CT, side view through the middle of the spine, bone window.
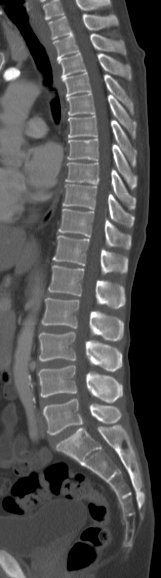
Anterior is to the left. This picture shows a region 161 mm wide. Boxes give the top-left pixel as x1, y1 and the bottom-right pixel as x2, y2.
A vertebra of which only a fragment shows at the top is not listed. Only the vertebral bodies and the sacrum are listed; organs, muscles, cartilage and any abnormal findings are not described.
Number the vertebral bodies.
Vertebral levels from the top down:
- T1: x1=45 y1=0 x2=61 y2=17 (only partly shown)
- T2: x1=51 y1=18 x2=69 y2=36
- T3: x1=57 y1=36 x2=77 y2=54
- T4: x1=60 y1=55 x2=84 y2=74
- T5: x1=65 y1=74 x2=89 y2=94
- T6: x1=69 y1=95 x2=94 y2=114
- T7: x1=70 y1=118 x2=97 y2=136
- T8: x1=70 y1=140 x2=98 y2=159
- T9: x1=68 y1=163 x2=98 y2=183
- T10: x1=65 y1=185 x2=96 y2=207
- T11: x1=61 y1=209 x2=94 y2=234
- T12: x1=55 y1=238 x2=87 y2=264
- L1: x1=51 y1=266 x2=83 y2=294
- L2: x1=43 y1=299 x2=78 y2=325
- L3: x1=39 y1=332 x2=74 y2=360
- L4: x1=39 y1=365 x2=75 y2=395
- L5: x1=44 y1=400 x2=81 y2=433
- Sacrum and coccyx: x1=55 y1=427 x2=144 y2=546